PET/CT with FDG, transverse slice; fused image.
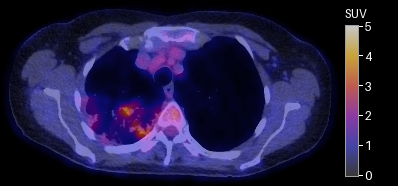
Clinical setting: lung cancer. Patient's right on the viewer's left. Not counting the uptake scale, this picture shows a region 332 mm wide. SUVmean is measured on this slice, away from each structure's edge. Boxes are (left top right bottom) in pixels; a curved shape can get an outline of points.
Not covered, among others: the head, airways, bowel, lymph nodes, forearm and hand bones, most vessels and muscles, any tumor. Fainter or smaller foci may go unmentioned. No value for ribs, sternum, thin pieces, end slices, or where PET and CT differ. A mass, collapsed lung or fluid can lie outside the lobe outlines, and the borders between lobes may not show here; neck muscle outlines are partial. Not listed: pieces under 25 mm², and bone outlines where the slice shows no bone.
Chest.
Structures:
Lower lobe of the left lung: (193 137 229 149)
Upper lobe of the left lung: (175 38 263 146); mean SUV 0.3
Upper lobe of the right lung: (85 49 163 143); mean SUV 0.9
Left paraspinal muscles: (172 146 193 163); mean SUV 0.9
Right paraspinal muscles: (143 144 164 160); mean SUV 0.9
Right clavicle: (145 39 154 48)
Left scapula: outline 287,103 297,103 299,106 286,114 283,126 266,144 259,160 253,164 241,166 254,158 270,136 279,128
Right scapula: outline 47,88 59,92 63,121 76,139 92,151 94,159 76,150 73,138 59,117 57,101 45,92
Sternum: (147 27 197 41)
Vertebrae (parts of two levels): (158 102 184 128) and (157 132 164 137) and (174 133 184 141) and (157 136 178 163) and (143 142 154 150) and (186 144 196 154); mean SUV 2.2
Right ribs: (118 39 128 50) and (84 61 92 77) and (75 94 80 111) and (83 124 95 139) and outline 155,126 154,136 134,151 112,152 107,149 133,144 150,133
Left ribs: (237 38 252 58) and (264 89 268 103) and (254 120 264 136) and outline 186,126 192,138 204,149 212,152 235,152 237,154 230,158 222,158 209,157 199,153 186,139 184,131